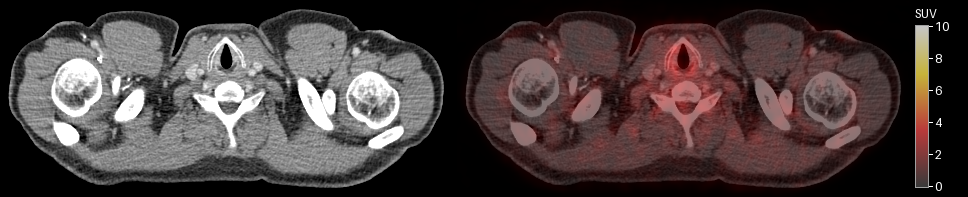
FDG PET/CT, transverse slice; left: CT; right: fused PET/CT.
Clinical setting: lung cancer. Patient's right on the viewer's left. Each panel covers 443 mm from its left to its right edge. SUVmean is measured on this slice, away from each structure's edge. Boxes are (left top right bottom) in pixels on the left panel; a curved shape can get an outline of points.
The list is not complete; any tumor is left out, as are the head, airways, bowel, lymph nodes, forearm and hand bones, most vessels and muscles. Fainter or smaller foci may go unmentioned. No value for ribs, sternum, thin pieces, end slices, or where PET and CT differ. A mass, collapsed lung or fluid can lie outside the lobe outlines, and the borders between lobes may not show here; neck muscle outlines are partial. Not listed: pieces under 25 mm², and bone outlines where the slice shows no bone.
Level of the lower cervical spine.
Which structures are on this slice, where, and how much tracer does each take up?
Anatomy and uptake:
- Left deep back muscles (part): (239 118 263 148); SUVmean about 1.2
- Right deep back muscles (part): (187 117 221 147); SUVmean about 1.0
- Left clavicle: (299 80 335 130); SUVmean about 1.0
- Right clavicle: (112 90 142 121); SUVmean about 1.1
- Left humerus: (347 72 398 129); SUVmean about 0.6
- Right humerus: (51 59 102 116); SUVmean about 0.6
- Left scapula: (369 126 402 147) and (322 91 334 117); SUVmean about 1.1
- Right scapula: (52 121 78 144) and (113 78 120 95); SUVmean about 0.9
- Cervical vertebrae (parts of two levels): (216 82 240 93) and (215 91 226 101) and outline 259,92 263,92 263,96 260,98 260,101 258,102 258,104 255,107 250,108 249,110 245,110 232,123 232,127 230,128 230,134 232,135 232,139 234,140 234,144 231,144 230,132 228,131 227,126 224,124 224,122 222,121 221,118 214,111 207,110 195,97 195,94 201,94 202,95 207,95 208,97 211,98 214,98 215,101 217,102 218,107 220,108 220,110 225,115 230,115 234,114 238,110 239,106 241,105 241,103 244,100 246,100 247,98 252,97 255,94 258,94 and (235 94 243 101); SUVmean about 2.0